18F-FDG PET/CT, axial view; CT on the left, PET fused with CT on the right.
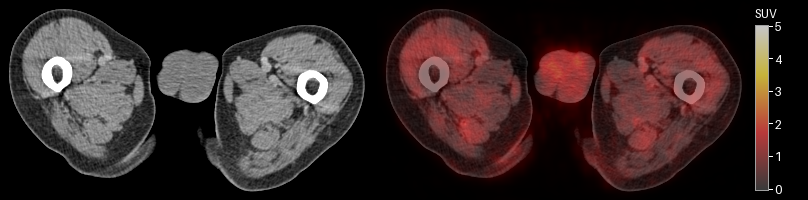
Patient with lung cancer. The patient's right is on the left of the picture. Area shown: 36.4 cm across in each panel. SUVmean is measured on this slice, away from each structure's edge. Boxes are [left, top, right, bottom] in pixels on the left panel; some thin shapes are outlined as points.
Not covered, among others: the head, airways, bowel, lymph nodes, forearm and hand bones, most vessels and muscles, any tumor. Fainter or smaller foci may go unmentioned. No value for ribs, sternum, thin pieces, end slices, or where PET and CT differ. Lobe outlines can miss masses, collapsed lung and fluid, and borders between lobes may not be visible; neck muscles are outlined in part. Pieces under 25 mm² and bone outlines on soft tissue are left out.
Level of the upper thighs, below the pelvic bones.
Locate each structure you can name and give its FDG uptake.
Left gluteus maximus [248, 115, 317, 170]: mean SUV 0.6. Right gluteus maximus: [64, 128, 100, 153]. Left femur [297, 70, 327, 103]: mean SUV 0.6. Right femur, [42, 56, 71, 91], mean SUV 0.5.